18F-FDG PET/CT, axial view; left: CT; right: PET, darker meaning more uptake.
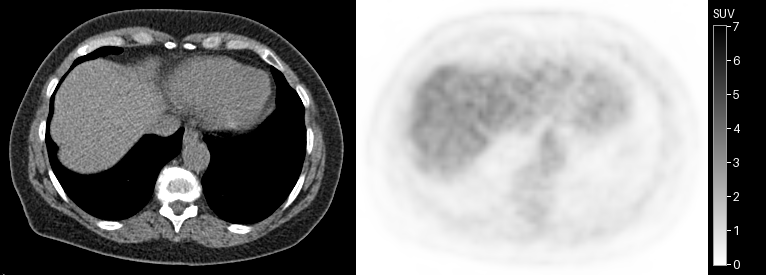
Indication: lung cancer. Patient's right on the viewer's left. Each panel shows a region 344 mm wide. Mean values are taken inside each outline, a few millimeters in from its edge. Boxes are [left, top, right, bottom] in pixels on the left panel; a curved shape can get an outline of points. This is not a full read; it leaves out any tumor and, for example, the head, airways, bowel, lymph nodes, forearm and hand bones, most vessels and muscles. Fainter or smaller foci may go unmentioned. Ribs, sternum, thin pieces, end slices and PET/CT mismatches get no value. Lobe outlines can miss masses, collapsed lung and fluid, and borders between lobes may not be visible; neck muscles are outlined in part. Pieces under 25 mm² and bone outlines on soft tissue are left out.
Level of the lung bases and upper abdomen.
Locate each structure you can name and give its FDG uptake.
On this slice:
- Liver: [50, 60, 163, 171]; mean SUV 2.6
- Lower lobe of the left lung: [203, 109, 305, 223]; mean SUV 0.5
- Lower lobe of the right lung: [46, 129, 182, 219] and [47, 97, 52, 126]; mean SUV 0.6
- Middle lobe of the right lung: outline 99,47 118,47 122,51 82,60 72,66 78,58 91,54
- Upper lobe of the left lung: [272, 67, 303, 109]
- Heart muscle: [207, 70, 269, 131]; mean SUV 1.9
- Left ventricle: [246, 75, 265, 97]
- Right ventricle: [169, 58, 248, 109]; mean SUV 1.7
- Aorta: [183, 141, 209, 171]; mean SUV 1.8
- IVC: [146, 115, 180, 137]; mean SUV 1.7
- Left paraspinal muscles: [181, 220, 231, 245]; mean SUV 0.8
- Right paraspinal muscles: [124, 215, 172, 240]; mean SUV 0.7
- Vertebrae (parts of two levels): [159, 167, 191, 182] and [158, 189, 198, 200] and [163, 204, 171, 211] and [186, 206, 195, 211] and [159, 211, 195, 230]
- Right ribs: [78, 47, 85, 56] and [47, 80, 57, 96] and [39, 121, 45, 140] and [50, 170, 68, 202] and [99, 221, 122, 228]
- Left ribs: [263, 50, 282, 69] and [296, 86, 308, 106] and [307, 129, 312, 153] and [283, 177, 303, 210] and [227, 224, 249, 233]